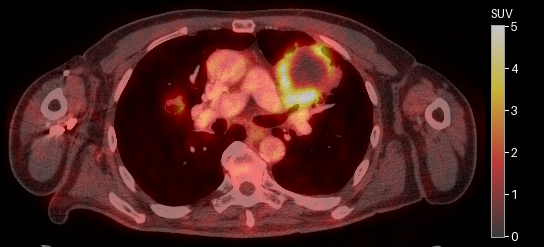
[18F]FDG PET/CT, axial slice; PET fused with CT.
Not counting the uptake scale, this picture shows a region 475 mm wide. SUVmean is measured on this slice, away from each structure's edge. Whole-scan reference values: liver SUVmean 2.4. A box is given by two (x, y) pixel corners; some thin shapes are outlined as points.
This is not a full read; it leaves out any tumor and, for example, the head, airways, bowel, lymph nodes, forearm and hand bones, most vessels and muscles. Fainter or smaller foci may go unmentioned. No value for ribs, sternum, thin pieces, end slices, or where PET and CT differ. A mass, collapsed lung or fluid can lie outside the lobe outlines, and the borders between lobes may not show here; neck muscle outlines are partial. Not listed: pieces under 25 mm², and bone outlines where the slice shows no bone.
The slice passes through the chest.
Left lower lobe (272, 118)-(371, 194) and (274, 129)-(282, 137): SUVmean 0.5, well below the liver. Right lower lobe (120, 126)-(245, 205): SUVmean 0.6, well below the liver. The left upper lobe is at (312, 52)-(371, 122) and (257, 30)-(314, 63), SUVmean 0.5, well below the liver. Right upper lobe (115, 29)-(253, 148): SUVmean 0.7, well below the liver. Aorta, (207, 49)-(245, 82) and (260, 135)-(285, 162), SUVmean 2.0, below the liver. Pulmonary artery (204, 69)-(282, 117) and (294, 112)-(309, 132): SUVmean 2.0, below the liver. The left deep back muscles are at (255, 206)-(294, 222), SUVmean 1.0. Right deep back muscles, (200, 206)-(243, 223), SUVmean 0.8. Left humerus, (425, 98)-(449, 129), SUVmean 0.7. The right humerus is at (41, 88)-(66, 122), SUVmean 0.6. Left scapula: (332, 205)-(350, 218). Right scapula at outline (110, 193) (142, 214) (144, 219) (139, 222) (117, 208) (110, 200). Sternum at (232, 20)-(254, 31). Vertebrae (parts of two levels) (214, 158)-(282, 211) and (246, 210)-(253, 225): SUVmean 1.1. Right ribs: (147, 27)-(186, 49) and (115, 70)-(131, 100) and (109, 127)-(116, 151) and (120, 167)-(134, 191) and (219, 175)-(230, 190) and (153, 204)-(189, 217). Left ribs at (321, 36)-(348, 57) and (366, 83)-(376, 103) and (371, 126)-(379, 146) and (354, 161)-(366, 185) and outline (265, 173) (288, 192) (307, 198) (337, 198) (337, 202) (328, 208) (301, 205) (290, 196) (285, 194) (282, 197) (279, 191) (267, 187) (263, 183).
A focus of increased uptake lies in the chest, left of the midline, next to the pulmonary artery, at (278, 61)-(318, 106); peak above SUV 5, the top of the scale. A focus of increased uptake lies in the chest, left of the midline, at (315, 47)-(326, 57); peak SUV 4.2 in this picture.